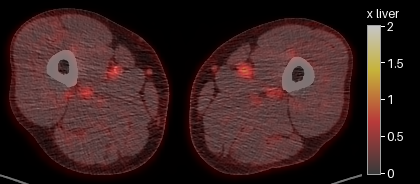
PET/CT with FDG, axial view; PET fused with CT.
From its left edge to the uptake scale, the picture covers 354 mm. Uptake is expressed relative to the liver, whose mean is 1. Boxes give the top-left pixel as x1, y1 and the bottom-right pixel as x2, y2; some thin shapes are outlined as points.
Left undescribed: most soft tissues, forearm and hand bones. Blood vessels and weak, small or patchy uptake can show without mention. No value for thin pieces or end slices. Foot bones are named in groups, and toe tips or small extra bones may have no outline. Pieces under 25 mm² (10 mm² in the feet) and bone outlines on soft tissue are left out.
Thigh level.
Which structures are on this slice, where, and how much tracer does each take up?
Left femur, x1=281 y1=56 x2=314 y2=92, about 0.1 x liver. The right femur is at x1=46 y1=49 x2=77 y2=86, about 0.1 x liver.